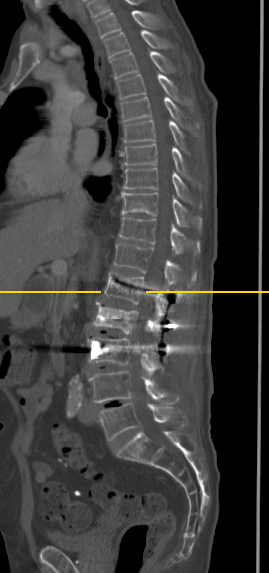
Sagittal CT along the spine; the yellow line, broken over the vertebra, marks the level of the next picture.
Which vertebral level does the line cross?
The line runs through the body of L1.
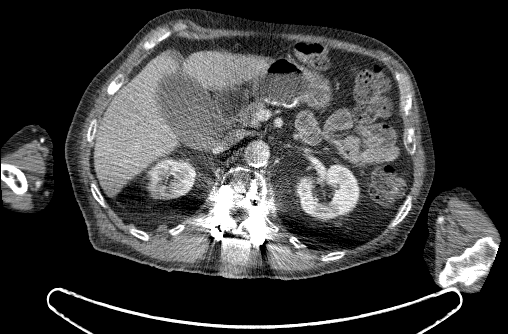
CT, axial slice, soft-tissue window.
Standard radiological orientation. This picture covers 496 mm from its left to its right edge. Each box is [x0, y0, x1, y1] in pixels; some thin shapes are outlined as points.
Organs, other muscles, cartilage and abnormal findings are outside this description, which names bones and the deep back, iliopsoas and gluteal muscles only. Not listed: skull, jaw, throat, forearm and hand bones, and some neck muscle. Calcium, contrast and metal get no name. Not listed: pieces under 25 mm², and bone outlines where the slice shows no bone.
| Structure | Location |
|---|---|
| L1 vertebra | [214, 167, 268, 212] and [221, 212, 234, 226] and [241, 217, 251, 227] and [264, 219, 271, 226] |
| left 9th rib | [405, 131, 414, 151] |
| left 10th rib | [393, 198, 410, 223] |
| left 11th rib | [322, 252, 343, 259] |
| left 12th rib | [290, 237, 303, 246] |
| right 8th rib | [108, 76, 122, 94] |
| right 9th rib | [87, 121, 96, 139] |
| right 10th rib | [92, 185, 103, 204] |
| right 11th rib | [132, 229, 147, 239] |
| right 12th rib | [171, 226, 183, 234] |
| left humerus | [440, 236, 497, 286] |
| right humerus | [1, 164, 27, 193] |
| left deep back muscles | [243, 244, 308, 268] |
| right deep back muscles | [151, 232, 225, 262] |